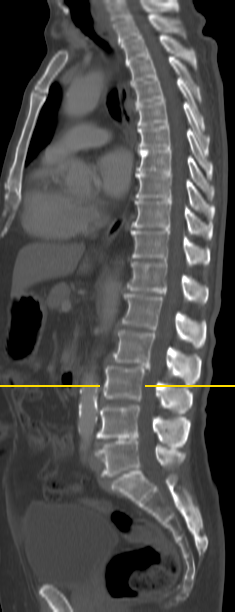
Sagittal CT along the spine; the yellow line, broken over the vertebra, marks the level of the next picture.
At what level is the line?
The slice is at L3.
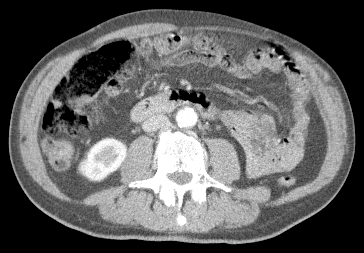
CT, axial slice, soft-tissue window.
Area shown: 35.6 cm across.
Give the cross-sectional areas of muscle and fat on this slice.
Visceral fat: 138 cm²
Skeletal muscle: 141 cm², mean density 37 HU
Subcutaneous fat: 100 cm²